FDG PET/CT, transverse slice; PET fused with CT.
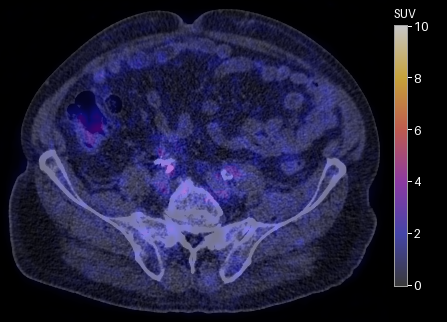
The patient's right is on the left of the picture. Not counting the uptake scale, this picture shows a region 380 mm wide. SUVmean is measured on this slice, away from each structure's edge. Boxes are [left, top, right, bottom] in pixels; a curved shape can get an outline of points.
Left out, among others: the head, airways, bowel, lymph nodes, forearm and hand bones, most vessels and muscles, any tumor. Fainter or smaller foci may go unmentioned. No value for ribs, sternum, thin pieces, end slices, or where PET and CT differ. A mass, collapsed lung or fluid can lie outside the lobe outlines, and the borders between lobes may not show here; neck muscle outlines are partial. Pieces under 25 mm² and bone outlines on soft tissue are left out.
Pelvis.
Structures:
Left iliac artery: [222, 168, 233, 179]
Right iliac artery: [156, 154, 175, 167]
Left iliac vein: [205, 171, 232, 198]; mean SUV 1.9
Right iliac vein: [153, 171, 167, 190]
Left paraspinal muscles: [197, 256, 218, 290]; mean SUV 1.1
Right paraspinal muscles: [165, 253, 187, 290]; mean SUV 0.6
Left gluteus maximus: [237, 250, 316, 292]; mean SUV 0.7
Right gluteus maximus: [59, 240, 144, 290]; mean SUV 0.6
Left gluteus medius: outline 340,182 345,185 345,198 329,229 281,255 257,256 257,250 265,240 321,207; mean SUV 0.8
Right gluteus medius: outline 37,179 45,180 80,213 121,234 130,250 127,253 108,252 57,226 42,206; mean SUV 0.7
Left iliopsoas muscle: [234, 165, 322, 219]; mean SUV 1.2
Right iliopsoas muscle: [69, 165, 150, 213]; mean SUV 0.9
Left iliac bone: outline 329,158 342,162 345,175 315,208 267,234 254,248 242,274 232,281 224,281 220,270 235,242 242,241 249,232 253,219 263,224 277,224 299,213 315,195; mean SUV 1.3
Right iliac bone: outline 49,149 56,153 74,191 83,201 101,213 117,218 136,213 137,226 153,242 159,255 163,270 159,280 144,272 135,260 131,244 119,229 71,200 40,168 38,159; mean SUV 1.2
Sacrum: outline 138,213 155,219 166,216 178,224 203,227 218,224 225,227 246,219 251,219 251,224 236,241 219,249 214,246 198,249 192,267 189,250 179,241 173,246 164,246 162,241 147,237 141,231; mean SUV 1.4
Vertebra: [166, 179, 222, 223]; mean SUV 1.6